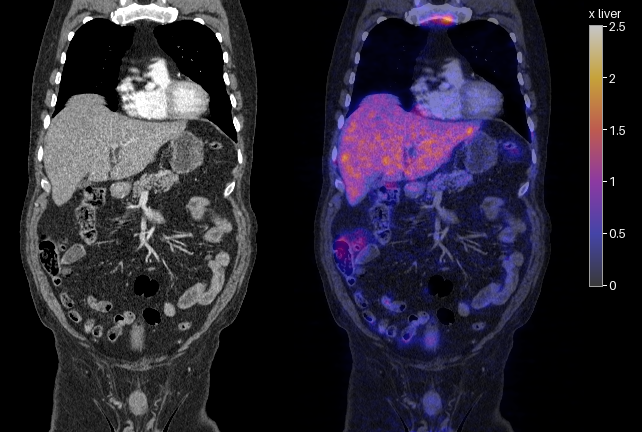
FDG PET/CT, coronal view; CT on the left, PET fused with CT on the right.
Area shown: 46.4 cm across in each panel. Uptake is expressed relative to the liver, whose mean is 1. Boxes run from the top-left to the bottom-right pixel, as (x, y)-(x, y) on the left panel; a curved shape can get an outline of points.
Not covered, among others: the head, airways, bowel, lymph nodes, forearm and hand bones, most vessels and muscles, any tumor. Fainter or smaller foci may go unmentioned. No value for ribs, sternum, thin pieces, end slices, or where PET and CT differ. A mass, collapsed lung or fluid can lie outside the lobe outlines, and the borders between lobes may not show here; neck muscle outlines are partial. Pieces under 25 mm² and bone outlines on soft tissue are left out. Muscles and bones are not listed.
The plane lies in the middle of the trunk.
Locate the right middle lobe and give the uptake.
At (56, 69)-(116, 109); mean uptake 0.1 times the liver's.
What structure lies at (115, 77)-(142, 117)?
Right atrium, mean uptake 0.4 times the liver's.
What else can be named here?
Liver: (43, 101)-(185, 205); mean uptake on this slice 1.1 times the whole liver's mean
Myocardium: (161, 77)-(208, 119); mean uptake 0.3 times the liver's
Right ventricle: (139, 69)-(171, 121); mean uptake 0.4 times the liver's
Portal and splenic vein: (111, 143)-(120, 148)
Gallbladder: (77, 179)-(90, 187)
Pancreas: (132, 170)-(177, 196); mean uptake 0.5 times the liver's
Stomach: (170, 130)-(203, 173) and (115, 182)-(130, 196); mean uptake 0.3 times the liver's
Right upper lobe: (63, 19)-(133, 73); mean uptake 0.1 times the liver's
Right lower lobe: (53, 107)-(61, 114)
Left ventricle: (173, 83)-(202, 113); mean uptake 0.3 times the liver's
Pulmonary artery: (148, 59)-(165, 70); mean uptake 0.2 times the liver's
Left lower lobe: (229, 135)-(236, 140)
Left upper lobe: (154, 21)-(235, 136); mean uptake 0.1 times the liver's
Focal uptake in the chest, near the midline, next to the sternum, at (148, 19)-(156, 23): peak uptake 1.8 times the liver's mean.